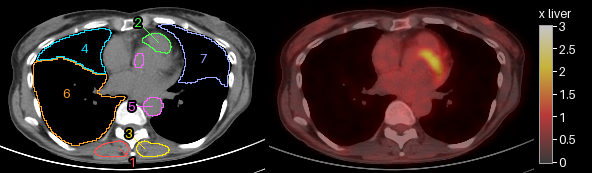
PET/CT with FDG, transverse slice; left: CT; right: fused PET/CT.
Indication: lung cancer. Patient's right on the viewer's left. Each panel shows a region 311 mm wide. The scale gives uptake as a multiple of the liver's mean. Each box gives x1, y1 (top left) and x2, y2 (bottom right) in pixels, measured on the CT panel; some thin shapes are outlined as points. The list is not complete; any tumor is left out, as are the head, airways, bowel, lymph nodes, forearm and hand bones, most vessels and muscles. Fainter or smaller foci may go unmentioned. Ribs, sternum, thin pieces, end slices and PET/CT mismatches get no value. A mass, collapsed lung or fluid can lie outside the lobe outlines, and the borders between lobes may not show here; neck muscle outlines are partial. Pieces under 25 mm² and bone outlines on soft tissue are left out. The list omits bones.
Thoracic level.
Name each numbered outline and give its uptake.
1: right deep back muscles, mean uptake 0.3 times the liver's
2: right ventricle, mean uptake 0.8 times the liver's
3: left deep back muscles, mean uptake 0.3 times the liver's
4: right middle lobe, mean uptake 0.2 times the liver's
5: aorta, mean uptake 0.7 times the liver's
6: right lower lobe, mean uptake 0.2 times the liver's
7: left upper lobe, mean uptake 0.1 times the liver's
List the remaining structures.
Left lower lobe: x1=151 y1=78 x2=227 y2=142; mean uptake 0.2 times the liver's
Myocardium: x1=156 y1=52 x2=172 y2=70; peak uptake 2.2 times the liver's mean
Left atrium: x1=110 y1=71 x2=162 y2=95; mean uptake 0.7 times the liver's
Right atrium: x1=102 y1=38 x2=129 y2=71; mean uptake 0.7 times the liver's
Left ventricle: x1=148 y1=57 x2=159 y2=69